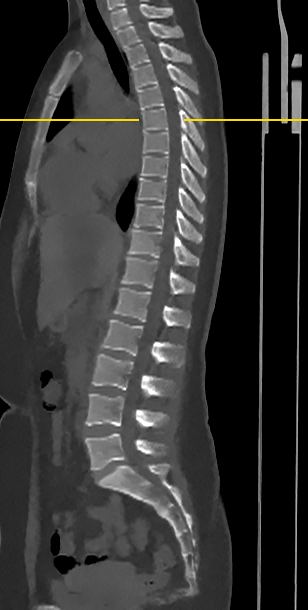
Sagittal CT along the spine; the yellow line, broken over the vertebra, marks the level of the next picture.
The line crosses the T6 vertebral body.
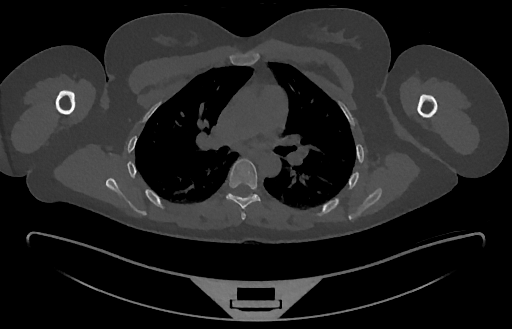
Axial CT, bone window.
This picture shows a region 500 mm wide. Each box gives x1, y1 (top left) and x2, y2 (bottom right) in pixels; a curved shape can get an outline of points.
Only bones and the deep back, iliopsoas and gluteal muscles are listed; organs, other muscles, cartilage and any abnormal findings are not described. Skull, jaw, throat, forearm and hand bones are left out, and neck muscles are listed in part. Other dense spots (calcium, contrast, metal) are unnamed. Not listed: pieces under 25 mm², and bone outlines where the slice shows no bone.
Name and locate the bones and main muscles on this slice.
Anatomy:
- T6 vertebra: x1=229 y1=160 x2=257 y2=188 and x1=227 y1=194 x2=258 y2=210
- Left 3rd rib: x1=338 y1=101 x2=354 y2=125
- Left 4th rib: x1=357 y1=144 x2=364 y2=162
- Left 5th rib: x1=349 y1=172 x2=357 y2=188
- Left 6th rib: x1=317 y1=198 x2=337 y2=216
- Right 3rd rib: x1=141 y1=101 x2=160 y2=122
- Right 4th rib: x1=127 y1=137 x2=136 y2=152
- Right 5th rib: x1=127 y1=161 x2=136 y2=177
- Right 6th rib: x1=146 y1=189 x2=163 y2=208
- Sternum: x1=230 y1=52 x2=258 y2=64
- Left humerus: x1=418 y1=94 x2=438 y2=118
- Right humerus: x1=55 y1=89 x2=74 y2=114
- Left scapula: x1=350 y1=191 x2=381 y2=219
- Right scapula: x1=106 y1=178 x2=145 y2=214
- Left deep back muscles: x1=248 y1=204 x2=282 y2=223
- Right deep back muscles: x1=208 y1=201 x2=239 y2=222